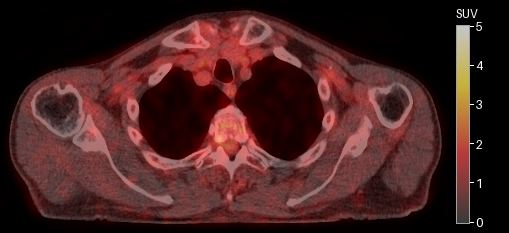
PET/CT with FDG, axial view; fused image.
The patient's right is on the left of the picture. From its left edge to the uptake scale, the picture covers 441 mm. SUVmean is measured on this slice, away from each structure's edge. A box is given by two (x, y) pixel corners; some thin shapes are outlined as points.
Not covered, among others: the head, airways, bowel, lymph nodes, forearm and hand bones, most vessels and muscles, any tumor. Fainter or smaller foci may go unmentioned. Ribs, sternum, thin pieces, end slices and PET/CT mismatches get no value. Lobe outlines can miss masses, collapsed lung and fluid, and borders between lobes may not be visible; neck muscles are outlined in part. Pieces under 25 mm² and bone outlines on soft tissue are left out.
The slice passes through the chest.
| Structure | Location | Uptake |
|---|---|---|
| left lower lobe | (272, 152)-(293, 157) | - |
| left upper lobe | (237, 58)-(321, 156) | SUVmean 0.4 |
| right upper lobe | (140, 69)-(227, 157) | SUVmean 0.4 |
| left thyroid lobe | (224, 42)-(243, 67) | SUVmean 1.6 |
| right thyroid lobe | (205, 44)-(223, 67) | - |
| left deep back muscles | (236, 166)-(267, 191) | SUVmean 0.9 |
| right deep back muscles | (192, 166)-(225, 196) | SUVmean 0.9 |
| left clavicle | (239, 18)-(274, 44) | SUVmean 0.8 |
| right clavicle | (161, 22)-(208, 48) | SUVmean 1.2 |
| left humerus | (368, 82)-(412, 128) | SUVmean 0.4 |
| right humerus | (31, 83)-(85, 137) | SUVmean 0.4 |
| left scapula | outline (363, 115) (369, 119) (372, 128) (361, 152) (356, 156) (346, 154) (319, 190) (289, 204) (290, 198) (308, 193) (328, 178) | SUVmean 0.9 |
| right scapula | outline (88, 114) (100, 131) (117, 169) (148, 193) (169, 195) (169, 202) (147, 197) (124, 181) (103, 152) (87, 151) (73, 142) (72, 137) | SUVmean 0.9 |
| vertebrae (parts of three levels) | (216, 106)-(239, 116) and (216, 115)-(247, 140) and (197, 146)-(265, 174) | SUVmean 1.8 |
| right ribs | (149, 64)-(170, 85) and (128, 100)-(138, 119) and (209, 125)-(212, 134) and (129, 127)-(141, 143) and outline (210, 146) (210, 151) (196, 164) (172, 166) (165, 170) (152, 165) (145, 156) (148, 152) (180, 160) | - |
| left ribs | (274, 47)-(299, 66) and (319, 80)-(328, 99) and (322, 112)-(333, 131) and outline (250, 140) (271, 156) (285, 161) (298, 160) (317, 144) (324, 143) (324, 146) (321, 153) (305, 165) (277, 165) (267, 164) (253, 154) | - |